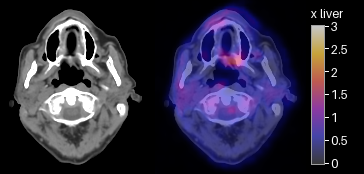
FDG PET/CT, axial slice; CT on the left, PET fused with CT on the right.
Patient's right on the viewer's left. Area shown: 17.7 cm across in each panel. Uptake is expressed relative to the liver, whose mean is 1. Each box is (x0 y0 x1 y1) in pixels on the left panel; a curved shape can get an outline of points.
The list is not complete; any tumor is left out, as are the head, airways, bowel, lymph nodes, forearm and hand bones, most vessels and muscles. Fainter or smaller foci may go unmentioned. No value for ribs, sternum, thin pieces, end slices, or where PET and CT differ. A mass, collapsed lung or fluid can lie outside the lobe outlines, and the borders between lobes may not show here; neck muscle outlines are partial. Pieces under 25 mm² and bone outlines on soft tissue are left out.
Level of the upper cervical spine.
[{"structure": "cervical vertebrae (parts of two levels)", "location": "outline 69,88 89,93 97,99 93,101 92,115 74,125 53,118 75,121 86,117 89,114 84,108 86,103 77,95 65,95 62,102 58,103 59,110 55,114 50,112 48,104 45,103 52,95 and (67 95 75 104)"}]
Focal uptake at the level of the upper neck, near the midline, in front of the spine, at (70 56 86 64): peak uptake 1.6 times the liver's mean.